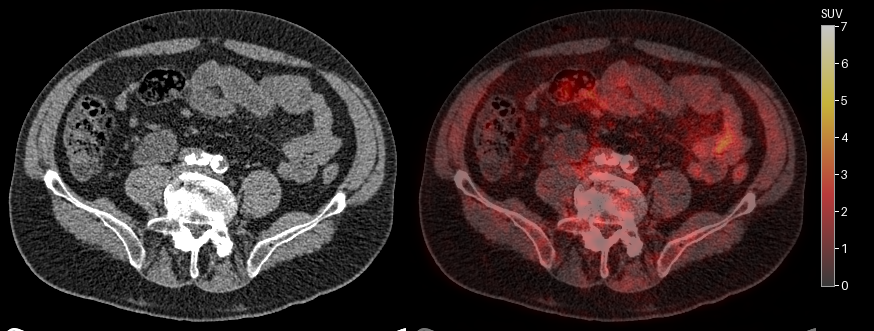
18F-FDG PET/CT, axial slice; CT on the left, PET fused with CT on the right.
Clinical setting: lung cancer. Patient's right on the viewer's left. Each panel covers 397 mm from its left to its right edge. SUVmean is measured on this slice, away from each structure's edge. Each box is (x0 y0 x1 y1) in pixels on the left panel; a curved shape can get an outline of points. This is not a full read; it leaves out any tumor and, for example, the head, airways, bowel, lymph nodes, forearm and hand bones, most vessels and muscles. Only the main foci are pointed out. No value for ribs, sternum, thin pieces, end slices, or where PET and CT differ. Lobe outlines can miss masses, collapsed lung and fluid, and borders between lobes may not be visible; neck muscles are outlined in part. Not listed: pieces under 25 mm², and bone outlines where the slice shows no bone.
Pelvis.
The left common iliac artery is at (211 156 228 174), SUVmean about 1.6. Right iliac artery (180 148 210 164): SUVmean about 1.8. The left common iliac vein is at (195 167 210 172). Right common iliac vein at (172 164 185 174). Left deep back muscles, (201 255 244 291), SUVmean about 1.0. The right deep back muscles are at (146 242 187 284), SUVmean about 0.6. Left gluteus medius, outline 329,218 337,219 337,227 324,246 271,268 266,266 277,248 310,232, SUVmean about 0.7. The right gluteus medius is at outline 52,198 87,213 110,230 122,244 122,257 114,257 64,227 52,211, SUVmean about 0.7. Left psoas, (241 172 279 215), SUVmean about 0.8. Left iliopsoas at (266 218 288 232). Right psoas, (126 165 167 207), SUVmean about 0.8. Right iliacus at (94 199 123 217). Left ilium outline 340,190 345,195 345,206 341,211 278,244 262,262 256,275 249,277 248,259 258,242 316,218: SUVmean about 1.3. Right ilium outline 49,168 57,173 63,186 78,201 110,213 131,228 144,248 140,269 131,264 121,239 100,218 48,187 43,176: SUVmean about 1.2. The vertebrae (parts of two levels) are at (148 173 235 277) and (175 236 187 249) and (214 241 220 249), SUVmean about 1.4.